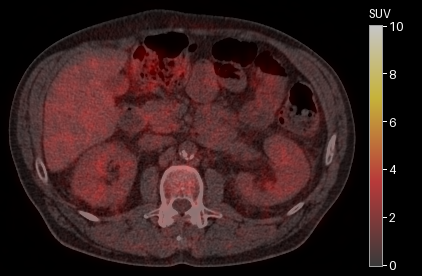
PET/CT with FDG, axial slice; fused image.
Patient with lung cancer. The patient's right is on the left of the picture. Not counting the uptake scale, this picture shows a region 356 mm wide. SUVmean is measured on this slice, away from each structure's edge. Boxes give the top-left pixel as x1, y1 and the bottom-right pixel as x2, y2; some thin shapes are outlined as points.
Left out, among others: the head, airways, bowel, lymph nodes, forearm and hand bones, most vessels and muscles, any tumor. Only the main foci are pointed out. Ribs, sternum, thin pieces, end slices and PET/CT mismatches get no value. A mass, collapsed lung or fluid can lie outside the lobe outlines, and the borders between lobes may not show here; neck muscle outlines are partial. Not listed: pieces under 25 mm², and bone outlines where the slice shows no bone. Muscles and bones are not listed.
The slice passes through the abdomen.
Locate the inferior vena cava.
At x1=148 y1=135 x2=162 y2=144.
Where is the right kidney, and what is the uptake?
At x1=71 y1=143 x2=136 y2=205; SUVmean 1.9.
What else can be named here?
Aorta: x1=179 y1=140 x2=196 y2=158; SUVmean 1.1
Gallbladder: x1=105 y1=74 x2=128 y2=94; SUVmean 1.9
Liver: x1=43 y1=48 x2=127 y2=171; SUVmean 1.8
Left kidney: x1=236 y1=135 x2=308 y2=205; SUVmean 1.7
Pancreas: x1=142 y1=100 x2=178 y2=131; SUVmean 1.7